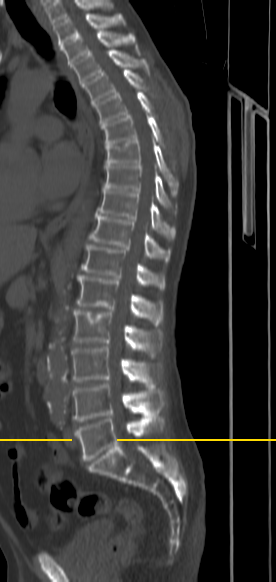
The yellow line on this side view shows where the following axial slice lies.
The slice is at L5.
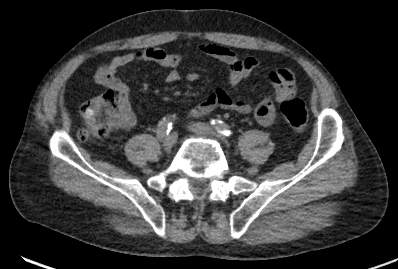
Axial CT, soft-tissue window.
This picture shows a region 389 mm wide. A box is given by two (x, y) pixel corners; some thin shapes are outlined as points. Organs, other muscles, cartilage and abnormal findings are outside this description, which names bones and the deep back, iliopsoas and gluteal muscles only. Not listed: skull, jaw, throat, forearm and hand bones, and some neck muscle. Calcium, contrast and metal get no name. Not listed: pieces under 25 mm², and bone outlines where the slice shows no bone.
L5 vertebra: (163, 139)-(227, 176) and (176, 185)-(191, 200) and (210, 188)-(223, 199). Left ilium at outline (324, 108) (332, 109) (340, 119) (342, 142) (338, 150) (272, 198) (245, 230) (233, 237) (231, 214) (244, 200) (266, 181) (291, 178) (312, 158) (318, 139) (318, 115). Right ilium: outline (59, 130) (66, 132) (94, 169) (109, 177) (135, 180) (140, 184) (163, 211) (163, 235) (154, 230) (124, 194) (52, 152) (51, 139). The sacrum is at (215, 177)-(255, 194) and (147, 175)-(165, 190). Left deep back muscles: (204, 206)-(227, 241). Right deep back muscles: (168, 202)-(194, 240). The left gluteus maximus is at (250, 203)-(337, 242). Right gluteus maximus: (102, 216)-(145, 235). Left gluteus medius at outline (347, 142) (353, 152) (355, 172) (346, 187) (287, 210) (269, 210) (278, 198) (326, 167). Right gluteus medius at outline (50, 157) (126, 198) (137, 213) (126, 214) (63, 189) (50, 175). The left psoas is at (237, 131)-(271, 164). Left iliacus at outline (314, 129) (317, 131) (316, 146) (307, 164) (286, 176) (267, 178) (265, 175) (269, 171) (298, 154). Right psoas: (126, 135)-(159, 165). Right iliacus: (93, 161)-(126, 176).